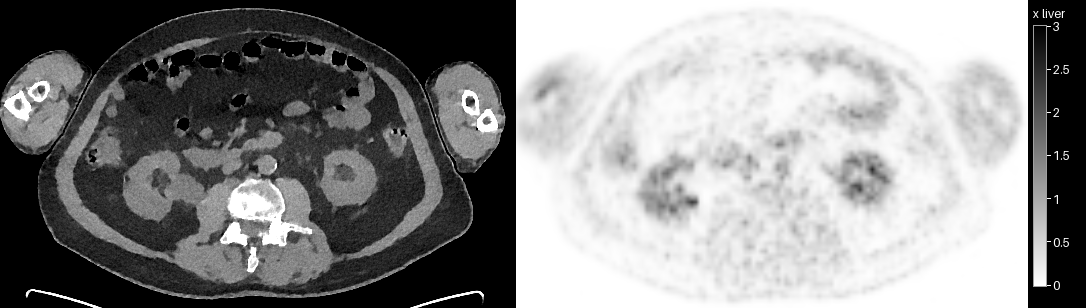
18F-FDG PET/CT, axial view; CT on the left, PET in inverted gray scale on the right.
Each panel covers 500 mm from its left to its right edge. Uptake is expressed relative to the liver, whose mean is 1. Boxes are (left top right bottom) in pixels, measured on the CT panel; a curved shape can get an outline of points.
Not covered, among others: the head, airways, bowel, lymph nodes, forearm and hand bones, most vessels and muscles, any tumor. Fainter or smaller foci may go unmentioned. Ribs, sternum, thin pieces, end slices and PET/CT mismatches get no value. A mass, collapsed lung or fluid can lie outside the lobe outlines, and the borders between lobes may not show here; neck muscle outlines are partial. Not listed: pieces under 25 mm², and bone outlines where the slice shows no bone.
Abdomen.
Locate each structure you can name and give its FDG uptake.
Left kidney (321 150 377 204): mean uptake 1.2 times the liver's. The right kidney is at (123 152 178 218), mean uptake 1.1 times the liver's. Aorta, (258 155 277 174), mean uptake 0.9 times the liver's. Inferior vena cava at (222 161 241 172). Left deep back muscles (263 236 327 283): mean uptake 0.3 times the liver's. Right deep back muscles (180 240 243 279): mean uptake 0.3 times the liver's. Left psoas, (280 179 308 219), mean uptake 0.3 times the liver's. Right psoas, (198 182 230 227), mean uptake 0.3 times the liver's. Vertebrae (parts of two levels) (219 181 312 246) and (229 232 244 243) and (264 233 277 243) and (247 248 257 270): mean uptake 0.5 times the liver's.